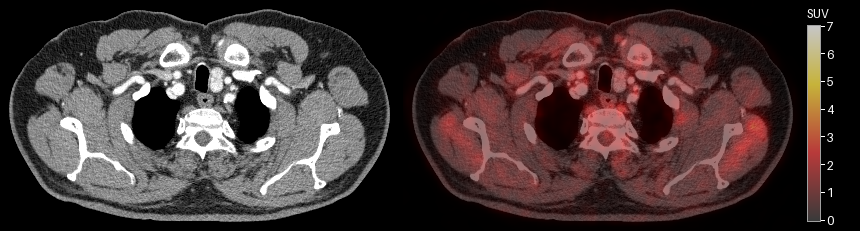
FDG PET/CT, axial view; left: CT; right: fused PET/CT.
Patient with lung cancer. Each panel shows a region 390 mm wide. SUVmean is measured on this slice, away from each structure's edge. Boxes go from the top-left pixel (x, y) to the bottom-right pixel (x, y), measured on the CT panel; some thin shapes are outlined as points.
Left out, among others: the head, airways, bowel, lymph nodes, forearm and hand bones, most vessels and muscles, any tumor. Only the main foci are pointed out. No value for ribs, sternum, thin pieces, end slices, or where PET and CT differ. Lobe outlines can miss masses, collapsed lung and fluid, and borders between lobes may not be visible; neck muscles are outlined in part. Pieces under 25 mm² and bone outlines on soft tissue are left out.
The slice passes through the thoracic inlet.
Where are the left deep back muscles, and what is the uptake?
At (208, 151) to (236, 178); SUVmean 1.2.
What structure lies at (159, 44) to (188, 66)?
Right clavicle, SUVmean 1.1.
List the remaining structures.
Right scapula: outline (66, 117) (73, 117) (81, 123) (90, 152) (103, 153) (114, 159) (122, 170) (118, 171) (101, 157) (89, 157) (82, 163) (75, 179) (70, 179) (68, 175) (78, 167) (80, 154) (76, 134) (61, 125); SUVmean 0.9
Left thyroid lobe: (210, 68) to (222, 91)
Left upper lobe: (237, 88) to (267, 141)
Right upper lobe: (132, 88) to (178, 147); SUVmean 0.4
Right ribs: (132, 84) to (148, 98) and (178, 119) to (184, 133) and (122, 124) to (131, 141)
Left clavicle: (224, 43) to (248, 65); SUVmean 1.6
Right deep back muscles: (166, 150) to (198, 178); SUVmean 0.8
Sternum: (218, 39) to (224, 47)
Vertebrae (parts of two levels): (185, 108) to (222, 124) and (177, 127) to (235, 158); SUVmean 1.6
Left ribs: (260, 87) to (275, 107) and (223, 121) to (233, 136) and (252, 138) to (273, 150)
Left scapula: outline (325, 123) (337, 123) (339, 131) (325, 139) (315, 163) (315, 174) (324, 185) (315, 188) (311, 171) (305, 165) (295, 163) (263, 192) (273, 177) (293, 162) (315, 153) (320, 129); SUVmean 0.9
Focal uptake at the level of the lower neck or upper chest, 14 cm left of the midline, at (347, 123) to (355, 129): peak SUV 3.0 in this picture.